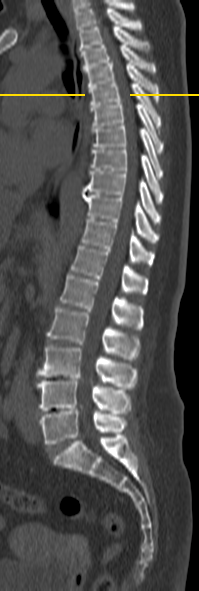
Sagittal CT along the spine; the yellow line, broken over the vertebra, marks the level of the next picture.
Level: T5.
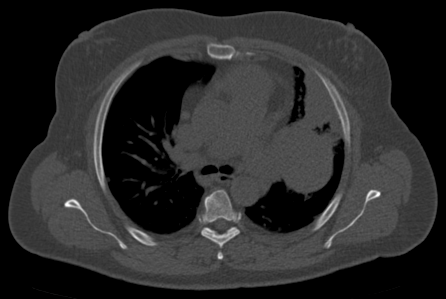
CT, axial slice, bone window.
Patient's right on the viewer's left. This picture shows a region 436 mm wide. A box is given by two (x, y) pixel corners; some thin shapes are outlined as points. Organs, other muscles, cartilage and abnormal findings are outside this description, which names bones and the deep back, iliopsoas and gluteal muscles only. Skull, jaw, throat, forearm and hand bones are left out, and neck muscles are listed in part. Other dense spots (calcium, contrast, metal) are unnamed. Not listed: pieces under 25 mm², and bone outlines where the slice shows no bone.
T5 vertebra: (204, 190)-(234, 222) and (201, 227)-(238, 245). Left 4th rib: outline (319, 75) (334, 87) (345, 107) (349, 124) (349, 146) (344, 138) (338, 110). Left 5th rib: (312, 195)-(340, 231). Left 6th rib: (235, 217)-(243, 228). The right 4th rib is at outline (136, 63) (140, 63) (121, 79) (104, 115) (100, 143) (104, 191) (95, 166) (96, 121) (110, 87). Right 5th rib: (127, 227)-(157, 245). Sternum: (207, 42)-(235, 59). The left scapula is at outline (372, 189) (379, 191) (379, 196) (370, 200) (361, 215) (350, 226) (336, 234) (330, 245) (326, 247) (325, 243) (328, 239) (335, 232) (345, 227) (360, 212) (367, 193). Right scapula at outline (72, 198) (80, 204) (95, 226) (115, 235) (126, 247) (121, 247) (111, 235) (95, 229) (80, 210) (66, 207) (65, 202). The left deep back muscles are at (227, 238)-(263, 262). Right deep back muscles: (179, 240)-(215, 265).